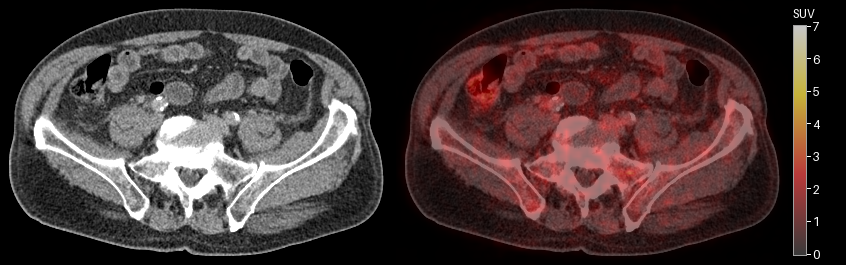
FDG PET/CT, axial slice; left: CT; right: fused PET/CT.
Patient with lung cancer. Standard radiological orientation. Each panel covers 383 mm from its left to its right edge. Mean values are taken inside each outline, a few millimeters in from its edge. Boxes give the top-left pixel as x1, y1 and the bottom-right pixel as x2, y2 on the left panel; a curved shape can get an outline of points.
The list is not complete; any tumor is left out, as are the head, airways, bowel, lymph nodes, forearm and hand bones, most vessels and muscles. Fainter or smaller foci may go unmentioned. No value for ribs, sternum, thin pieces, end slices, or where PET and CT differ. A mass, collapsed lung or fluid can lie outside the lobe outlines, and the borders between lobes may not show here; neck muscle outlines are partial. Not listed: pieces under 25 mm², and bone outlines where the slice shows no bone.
The slice passes through the pelvis.
| Structure | Location | Uptake |
|---|---|---|
| left iliac artery | x1=224 y1=112 x2=239 y2=125 | - |
| right iliac artery | x1=152 y1=97 x2=166 y2=111 | - |
| left iliac vein | x1=206 y1=115 x2=229 y2=136 | mean SUV 1.8 |
| right iliac vein | x1=150 y1=112 x2=163 y2=128 | - |
| left paraspinal muscles | x1=195 y1=198 x2=223 y2=231 | mean SUV 1.0 |
| right paraspinal muscles | x1=149 y1=194 x2=182 y2=228 | mean SUV 0.7 |
| left gluteus maximus | x1=252 y1=203 x2=320 y2=231 | mean SUV 0.8 |
| right gluteus maximus | x1=98 y1=209 x2=122 y2=219 | - |
| left gluteus medius | outline 347,144 351,146 349,167 339,185 277,207 263,204 264,198 284,181 328,160 | mean SUV 0.8 |
| right gluteus medius | outline 46,152 62,155 102,178 114,188 118,199 104,199 70,182 46,162 | mean SUV 0.8 |
| left iliopsoas muscle | x1=238 y1=114 x2=326 y2=162 | mean SUV 1.1 |
| right psoas muscle | x1=110 y1=106 x2=148 y2=145 | mean SUV 1.0 |
| right iliacus muscle | x1=64 y1=129 x2=122 y2=157 | mean SUV 1.1 |
| left iliac bone | outline 332,98 352,109 356,117 352,120 356,133 350,133 336,150 278,180 255,203 242,227 230,231 227,208 236,195 255,176 261,163 289,163 318,142 329,119 | mean SUV 1.3 |
| right iliac bone | outline 43,114 48,115 67,140 87,154 104,160 122,158 129,179 148,198 148,208 140,219 133,217 124,207 123,197 105,177 65,154 36,147 33,128 39,115 | mean SUV 1.4 |
| sacrum | x1=129 y1=141 x2=257 y2=214 | mean SUV 1.6 |
| vertebra | x1=161 y1=117 x2=189 y2=134 | - |